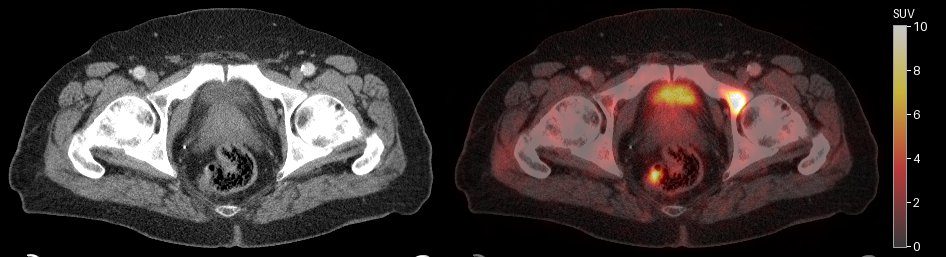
FDG PET/CT, transverse slice; left: CT; right: fused PET/CT.
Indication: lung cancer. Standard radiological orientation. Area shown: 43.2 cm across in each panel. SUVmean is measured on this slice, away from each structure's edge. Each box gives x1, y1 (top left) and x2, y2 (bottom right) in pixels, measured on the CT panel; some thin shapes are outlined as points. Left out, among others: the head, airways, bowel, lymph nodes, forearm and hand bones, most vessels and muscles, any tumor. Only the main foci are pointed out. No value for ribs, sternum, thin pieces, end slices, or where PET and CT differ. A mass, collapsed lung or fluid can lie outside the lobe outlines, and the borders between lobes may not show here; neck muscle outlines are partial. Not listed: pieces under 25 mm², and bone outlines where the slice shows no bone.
Pelvic level.
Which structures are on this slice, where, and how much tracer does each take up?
The bladder is at x1=200 y1=84 x2=253 y2=106, SUV up to 8.2 here. The left femoral artery is at x1=302 y1=62 x2=314 y2=75. Right femoral artery: x1=134 y1=67 x2=145 y2=78. The left femoral vein is at x1=291 y1=67 x2=302 y2=81. Right femoral vein at x1=145 y1=72 x2=157 y2=84. The left gluteus maximus is at outline 395,162 398,162 398,171 376,191 332,198 276,220 262,221 255,215 258,205 289,185 331,176 370,176, mean SUV 0.6. Right gluteus maximus, x1=55 y1=172 x2=202 y2=220, mean SUV 0.6. The right gluteus medius is at x1=57 y1=133 x2=65 y2=147. Left iliopsoas muscle x1=314 y1=70 x2=351 y2=103: mean SUV 1.1. The right iliopsoas muscle is at x1=103 y1=76 x2=131 y2=94, mean SUV 0.9. Left pelvic bone outline 245,64 256,64 261,74 275,84 305,93 304,100 291,112 291,127 295,132 297,128 308,141 330,148 327,154 306,161 280,178 278,172 288,155 282,105 274,98 260,94 245,81 228,80 229,65: mean SUV 1.5 outside the focus. The right pelvic bone is at outline 195,64 221,65 222,78 205,81 188,97 175,98 171,102 167,113 165,152 173,175 166,174 126,152 132,145 145,141 160,126 160,115 148,95 181,81, mean SUV 1.5. Coccyx or lowest sacrum: x1=217 y1=205 x2=237 y2=215. Left femur x1=296 y1=94 x2=383 y2=174: mean SUV 1.1. Right femur x1=68 y1=95 x2=155 y2=177: mean SUV 1.0.
Focal uptake in the left pelvic bone, at x1=275 y1=89 x2=300 y2=116: peak above the display maximum of SUV 10.
There is increased uptake outside the named organs at x1=202 y1=168 x2=216 y2=184 (SUV up to 9.6 here).